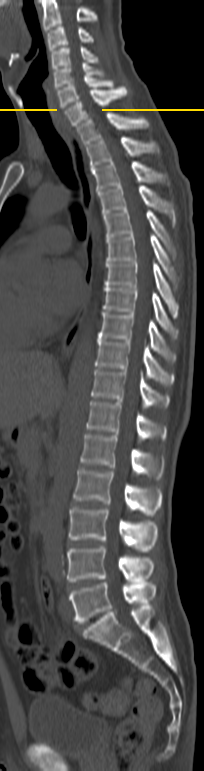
Sagittal CT along the spine; the yellow line, broken over the vertebra, marks the level of the next picture.
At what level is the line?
The slice is at C7.
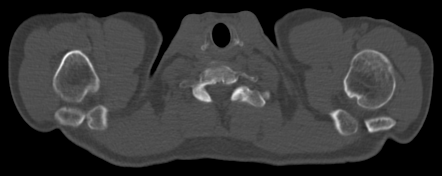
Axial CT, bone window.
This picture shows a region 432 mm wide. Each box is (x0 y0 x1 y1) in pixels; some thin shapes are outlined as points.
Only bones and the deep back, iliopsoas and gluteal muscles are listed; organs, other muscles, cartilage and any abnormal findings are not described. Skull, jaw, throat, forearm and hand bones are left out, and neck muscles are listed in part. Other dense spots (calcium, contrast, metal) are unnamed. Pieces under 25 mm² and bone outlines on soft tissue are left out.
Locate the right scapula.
At (55 104 90 126).
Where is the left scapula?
At (365 116 394 132).
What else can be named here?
C7 vertebra: outline 223,65 234,72 256,76 257,80 238,75 233,83 204,84 203,89 211,101 195,97 191,86 180,86 186,79 199,81 201,73 208,68 and (231 93 240 100)
Right clavicle: (87 106 108 129)
Right humerus: (53 49 99 104)
Left clavicle: (328 109 356 135)
Part of T1: (234 87 265 106)
Left 1st rib: (261 92 268 98)
Left deep back muscles: (229 105 257 137)
Right deep back muscles: (183 104 214 132)
Left humerus: (343 49 395 109)